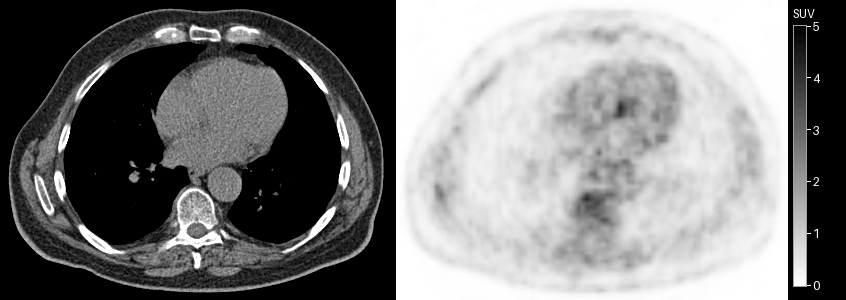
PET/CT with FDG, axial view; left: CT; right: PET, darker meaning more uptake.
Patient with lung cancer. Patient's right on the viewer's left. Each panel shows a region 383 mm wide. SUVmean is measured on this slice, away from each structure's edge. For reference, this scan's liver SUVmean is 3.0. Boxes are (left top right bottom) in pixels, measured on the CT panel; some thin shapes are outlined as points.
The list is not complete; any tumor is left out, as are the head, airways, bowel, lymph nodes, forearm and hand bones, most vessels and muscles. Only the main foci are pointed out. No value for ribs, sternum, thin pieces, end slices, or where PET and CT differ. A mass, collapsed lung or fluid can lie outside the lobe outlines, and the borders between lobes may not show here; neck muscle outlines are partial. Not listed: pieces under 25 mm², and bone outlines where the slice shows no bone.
The slice passes through the chest.
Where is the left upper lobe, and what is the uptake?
Outline 239,45 275,49 297,62 323,93 334,125 302,132 268,154 287,120 290,108 287,84 274,66 255,52 239,48; SUVmean 0.5, well below the liver.
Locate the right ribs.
At (76 64 107 100) and (59 126 69 152) and (54 172 64 200) and outline 81,226 108,246 123,252 102,251 82,234.
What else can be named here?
Left ventricle: (208 75 280 149); SUVmean 1.9, below the liver
Right middle lobe: (67 44 203 154); SUVmean 0.4, well below the liver
Left lower lobe: (228 126 340 243); SUVmean 0.7, well below the liver
Vertebrae (parts of two levels): (158 189 221 251) and (193 252 200 268); SUVmean 2.9
Myocardium: outline 256,67 272,67 280,73 286,84 289,106 286,120 269,148 255,155 244,155 244,150 257,144 278,117 281,93 275,79 266,74 258,75 247,86 237,105 221,111 211,110; SUVmean 1.9, below the liver
Right ventricle: (181 58 255 111); SUVmean 1.6, below the liver
Left atrium: (171 129 243 168); SUVmean 1.6, below the liver
Right lower lobe: (65 144 187 243); SUVmean 0.6, well below the liver
Right atrium: (155 84 201 141); SUVmean 1.6, below the liver
Right scapula: (35 176 53 214)
Left deep back muscles: (202 246 252 268); SUVmean 1.5
Right deep back muscles: (141 247 190 268); SUVmean 1.5
Sternum: (189 27 221 41)
Aorta: (207 167 241 201); SUVmean 1.8, below the liver
Left ribs: (299 61 327 92) and (338 116 347 148) and (339 162 349 189) and outline 333,207 334,211 323,228 319,229 301,245 282,252 301,243 310,234 319,219